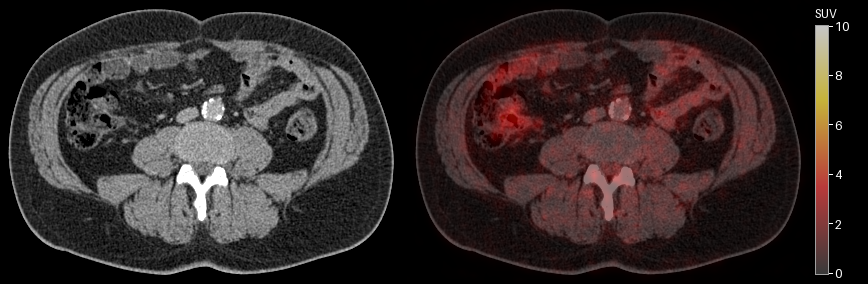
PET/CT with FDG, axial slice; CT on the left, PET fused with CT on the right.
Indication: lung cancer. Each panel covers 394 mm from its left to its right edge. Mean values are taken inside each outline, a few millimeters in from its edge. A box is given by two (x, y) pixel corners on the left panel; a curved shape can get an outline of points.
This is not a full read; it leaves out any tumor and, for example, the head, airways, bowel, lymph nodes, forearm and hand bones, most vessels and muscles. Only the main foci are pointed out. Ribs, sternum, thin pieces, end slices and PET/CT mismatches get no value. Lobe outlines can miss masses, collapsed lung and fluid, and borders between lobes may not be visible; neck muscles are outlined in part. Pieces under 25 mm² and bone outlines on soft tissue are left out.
Abdomen.
Structures:
- Aorta: (201, 98)-(223, 118); SUVmean about 1.4
- Inferior vena cava: (176, 107)-(197, 122)
- Left deep back muscles: (210, 186)-(272, 240); SUVmean about 0.9
- Right deep back muscles: (127, 186)-(192, 240); SUVmean about 0.9
- Left psoas: (233, 127)-(269, 174); SUVmean about 1.3
- Right psoas: (135, 127)-(175, 172); SUVmean about 1.0
- Vertebrae (parts of two levels): (176, 165)-(190, 182) and (214, 168)-(227, 185) and outline (187, 172) (192, 172) (201, 186) (213, 175) (221, 178) (221, 184) (213, 184) (203, 192) (206, 208) (203, 219) (199, 219) (194, 207) (196, 191) (189, 182) (182, 179)